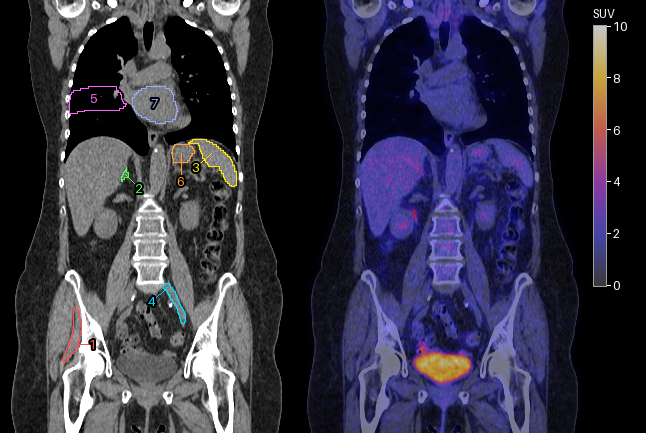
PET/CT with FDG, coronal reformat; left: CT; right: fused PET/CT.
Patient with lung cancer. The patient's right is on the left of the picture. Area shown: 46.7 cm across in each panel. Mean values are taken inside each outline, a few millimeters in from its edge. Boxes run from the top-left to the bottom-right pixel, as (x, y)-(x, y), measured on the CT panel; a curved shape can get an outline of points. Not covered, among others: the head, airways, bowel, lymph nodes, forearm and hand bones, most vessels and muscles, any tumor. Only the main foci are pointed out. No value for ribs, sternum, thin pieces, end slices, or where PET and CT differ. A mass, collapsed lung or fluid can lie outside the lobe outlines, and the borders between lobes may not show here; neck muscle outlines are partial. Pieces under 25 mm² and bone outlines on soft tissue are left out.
The plane lies in the middle of the trunk.
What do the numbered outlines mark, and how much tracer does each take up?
1: right gluteus minimus, mean SUV 1.0
2: right adrenal
3: spleen, mean SUV 2.2, similar to the liver
4: left iliac vein, mean SUV 1.5, below the liver
5: middle lobe of the right lung, mean SUV 0.5, well below the liver
6: stomach with its contents, mean SUV 2.5, similar to the liver
7: left atrium, mean SUV 1.6, below the liver
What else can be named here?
Left adrenal: (173, 165)-(180, 173)
Bladder: (116, 352)-(176, 381); SUV up to 9.6 here
Left kidney: (179, 201)-(198, 230)
Right kidney: (94, 208)-(116, 237); mean SUV 2.4, similar to the liver
Liver: (64, 137)-(131, 235); mean SUV 2.4
Lower lobe of the left lung: (165, 114)-(236, 156); mean SUV 0.5, well below the liver
Lower lobe of the right lung: (65, 105)-(147, 158); mean SUV 0.5, well below the liver
Upper lobe of the left lung: (164, 17)-(232, 119); mean SUV 0.5, well below the liver
Upper lobe of the right lung: (71, 17)-(136, 91); mean SUV 0.5, well below the liver
Pancreas: (200, 176)-(204, 181)
Heart muscle: (172, 107)-(189, 126)
Aorta: (149, 144)-(165, 190) and (148, 45)-(170, 59); mean SUV 2.0, below the liver
Right iliac vein: (117, 279)-(133, 312); mean SUV 1.3, below the liver
Pulmonary artery: (131, 64)-(170, 83); mean SUV 1.5, below the liver
Left gluteus medius: (226, 285)-(248, 363); mean SUV 1.1
Right gluteus medius: (47, 281)-(71, 368); mean SUV 0.9
Left gluteus minimus: (217, 311)-(232, 365); mean SUV 1.1
Left iliopsoas muscle: outline (169, 223) (175, 245) (186, 264) (187, 273) (189, 274) (192, 305) (194, 307) (198, 306) (212, 292) (217, 291) (216, 303) (206, 320) (202, 321) (199, 327) (194, 327) (188, 311) (182, 305) (174, 288) (167, 246) (171, 237) (167, 230); mean SUV 1.4
Right iliopsoas muscle: outline (129, 227) (131, 250) (128, 276) (118, 301) (101, 329) (98, 322) (94, 320) (85, 308) (84, 300) (82, 299) (82, 287) (90, 294) (97, 296) (99, 300) (105, 299) (111, 268); mean SUV 1.3
Left iliac bone and acetabulum: outline (226, 272) (229, 272) (236, 279) (236, 282) (227, 289) (218, 309) (215, 337) (218, 355) (214, 351) (202, 351) (198, 355) (191, 357) (189, 374) (186, 378) (184, 376) (184, 367) (188, 352) (202, 322) (207, 320) (218, 301) (219, 281); mean SUV 1.3
Left ischiopubic ramus: (162, 390)-(172, 404)
Right iliac bone and acetabulum: outline (68, 270) (73, 270) (77, 274) (79, 293) (81, 294) (84, 308) (100, 328) (109, 356) (110, 376) (107, 376) (105, 372) (105, 366) (107, 365) (105, 358) (97, 351) (79, 350) (82, 342) (82, 317) (80, 316) (80, 307) (73, 287) (65, 278); mean SUV 1.3
Right ischiopubic ramus: (122, 390)-(130, 402)
Right clavicle: (108, 0)-(115, 6)
Left femur: (192, 352)-(234, 432); mean SUV 0.8
Right femur: (62, 352)-(103, 432); mean SUV 0.7
Left humerus: (212, 0)-(239, 16); mean SUV 0.6
Right humerus: (55, 0)-(84, 18); mean SUV 0.6
Left scapula: (198, 4)-(201, 6)
Right scapula: (92, 0)-(98, 8)
Vertebrae (parts of four levels): (139, 201)-(159, 211) and (134, 216)-(165, 235) and (134, 240)-(166, 260) and (134, 262)-(165, 284); mean SUV 2.2
Right ribs: (106, 19)-(115, 23) and (88, 30)-(95, 35) and (79, 47)-(83, 53) and (71, 64)-(75, 70) and (68, 81)-(71, 87) and (66, 96)-(68, 102) and (66, 111)-(68, 119) and (65, 129)-(68, 138) and (61, 152)-(64, 160) and (59, 178)-(62, 186) and (60, 206)-(65, 213)
Left ribs: (185, 21)-(195, 27) and (205, 32)-(211, 36) and (218, 47)-(222, 53) and (224, 64)-(228, 70) and (227, 79)-(231, 85) and (231, 94)-(234, 98) and (232, 107)-(236, 115) and (233, 126)-(236, 134) and (235, 146)-(238, 153) and (239, 172)-(241, 181) and (237, 204)-(240, 211)
Increased uptake in or close to the right kidney lies at (106, 225)-(109, 228) and (115, 210)-(119, 216); highest among them: SUV up to 5.4 here.